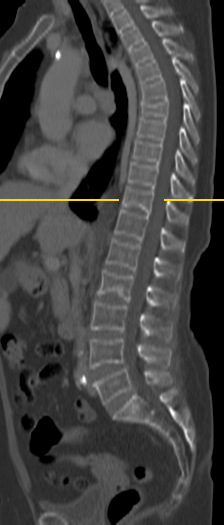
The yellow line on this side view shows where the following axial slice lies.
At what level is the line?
The line runs through the body of T11.
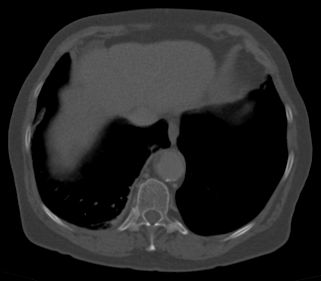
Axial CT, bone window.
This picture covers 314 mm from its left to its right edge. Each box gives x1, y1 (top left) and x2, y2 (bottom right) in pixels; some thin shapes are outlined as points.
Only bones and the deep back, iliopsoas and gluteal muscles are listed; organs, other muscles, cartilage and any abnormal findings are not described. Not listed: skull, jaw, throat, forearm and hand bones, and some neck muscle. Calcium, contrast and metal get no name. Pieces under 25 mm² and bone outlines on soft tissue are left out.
On this slice:
Part of T10: x1=149 y1=236 x2=154 y2=249
T11 vertebra: x1=129 y1=179 x2=174 y2=232
Left 8th rib: x1=286 y1=104 x2=291 y2=120
Left 9th rib: x1=284 y1=150 x2=292 y2=178
Left 10th rib: x1=224 y1=222 x2=254 y2=240
Left 11th rib: x1=173 y1=221 x2=188 y2=234
Right 8th rib: x1=35 y1=82 x2=42 y2=97
Right 9th rib: x1=26 y1=124 x2=29 y2=147
Right 10th rib: x1=41 y1=204 x2=68 y2=227
Right 11th rib: x1=116 y1=211 x2=133 y2=230
Left deep back muscles: x1=156 y1=233 x2=209 y2=257
Right deep back muscles: x1=89 y1=231 x2=146 y2=252